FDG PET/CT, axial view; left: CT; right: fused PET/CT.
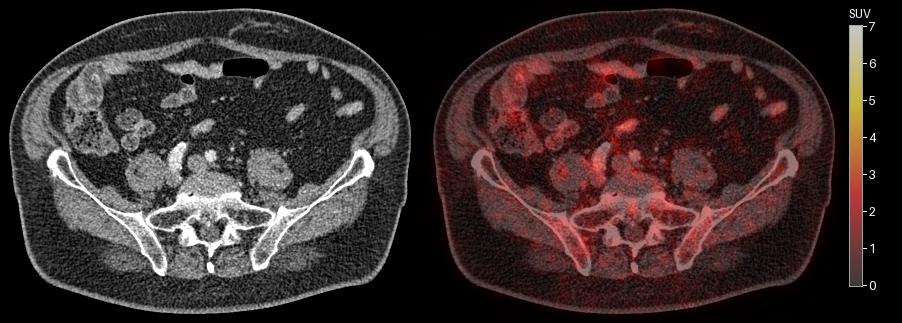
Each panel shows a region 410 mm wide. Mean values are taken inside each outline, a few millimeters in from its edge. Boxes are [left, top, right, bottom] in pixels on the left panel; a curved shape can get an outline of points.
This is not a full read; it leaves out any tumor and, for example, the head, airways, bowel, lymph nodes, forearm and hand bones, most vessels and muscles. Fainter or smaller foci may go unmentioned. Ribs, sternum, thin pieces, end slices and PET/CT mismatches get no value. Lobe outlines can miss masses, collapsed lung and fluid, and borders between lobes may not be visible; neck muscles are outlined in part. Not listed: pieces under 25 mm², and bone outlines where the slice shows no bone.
Pelvic level.
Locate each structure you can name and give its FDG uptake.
[{"structure": "left common iliac artery", "location": "[205, 150, 216, 163]"}, {"structure": "right iliac artery", "location": "[168, 142, 185, 169]"}, {"structure": "left common iliac vein", "location": "[188, 155, 209, 172]", "uptake": "SUVmean 1.2"}, {"structure": "right iliac vein", "location": "[165, 170, 181, 186]"}, {"structure": "left deep back muscles", "location": "[217, 247, 247, 275]", "uptake": "SUVmean 0.8"}, {"structure": "right deep back muscles", "location": "[170, 246, 202, 277]", "uptake": "SUVmean 0.9"}, {"structure": "left gluteus maximus", "location": "[279, 247, 321, 268]", "uptake": "SUVmean 0.5"}, {"structure": "right gluteus maximus", "location": "[97, 249, 142, 272]", "uptake": "SUVmean 0.7"}, {"structure": "left gluteus medius", "location": "[285, 179, 366, 245]", "uptake": "SUVmean 0.8"}, {"structure": "right gluteus medius", "location": "outline 56,181 62,182 106,218 127,230 136,245 126,248 69,226 60,217 54,203 53,182", "uptake": "SUVmean 0.7"}, {"structure": "left psoas", "location": "[248, 150, 289, 194]", "uptake": "SUVmean 0.8"}, {"structure": "left iliacus", "location": "outline 343,161 347,162 346,168 326,191 292,206 283,203 283,199 295,195 303,185 326,178", "uptake": "SUVmean 0.5"}, {"structure": "right psoas", "location": "[128, 155, 164, 194]", "uptake": "SUVmean 1.0"}, {"structure": "right iliacus", "location": "[89, 184, 139, 209]", "uptake": "SUVmean 0.9"}, {"structure": "left ilium", "location": "outline 358,149 365,149 371,157 374,163 371,173 352,185 344,186 295,220 280,238 266,268 254,269 250,252 267,227 277,219 281,207 296,209 316,201 346,173", "uptake": "SUVmean 1.3"}, {"structure": "right ilium", "location": "outline 57,148 67,152 77,179 101,201 125,214 139,212 165,253 167,268 162,276 154,271 137,240 122,223 109,216 88,194 54,176 46,161", "uptake": "SUVmean 1.3"}, {"structure": "sacrum", "location": "[144, 192, 276, 256]", "uptake": "SUVmean 1.3"}]